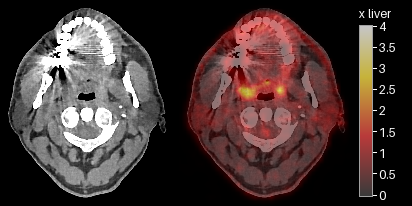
[18F]FDG PET/CT, transverse slice; left: CT; right: fused PET/CT.
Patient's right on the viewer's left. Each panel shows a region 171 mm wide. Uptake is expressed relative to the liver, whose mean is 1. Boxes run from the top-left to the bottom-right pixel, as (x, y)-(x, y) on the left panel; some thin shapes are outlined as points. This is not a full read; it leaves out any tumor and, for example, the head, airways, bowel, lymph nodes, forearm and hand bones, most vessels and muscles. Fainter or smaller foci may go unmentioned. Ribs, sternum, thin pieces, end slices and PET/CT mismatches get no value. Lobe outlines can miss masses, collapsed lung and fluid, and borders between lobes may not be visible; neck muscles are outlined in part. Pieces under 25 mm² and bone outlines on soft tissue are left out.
Level of the upper cervical spine.
Anatomy and uptake:
- Cervical vertebrae (parts of two levels): (61, 108)-(74, 127) and outline (102, 108) (111, 112) (108, 128) (114, 128) (105, 142) (86, 151) (67, 139) (66, 135) (71, 135) (92, 140) (108, 131) (108, 128) (99, 127) (96, 120) (98, 109) and (79, 108)-(92, 120)
Focal uptake at the level of the upper neck, near the midline, in front of the spine, at (57, 79)-(106, 99): peak uptake 3.2 times the liver's mean. There is a focus of increased uptake at the level of the upper neck, over 4 cm in front of the spine, near the midline (peak uptake 1.6 times the liver's mean), at (71, 23)-(92, 32). There is a focus of increased uptake at the level of the upper neck, left of the midline, in front of the spine (peak uptake 1.5 times the liver's mean), at (104, 66)-(109, 75).